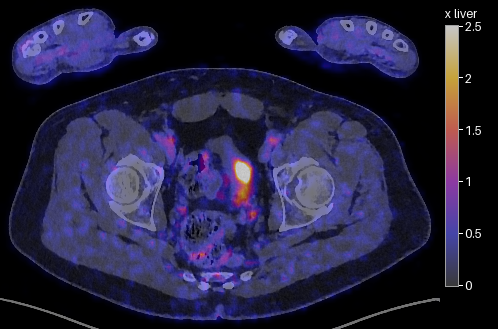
FDG PET/CT, axial view; fused image.
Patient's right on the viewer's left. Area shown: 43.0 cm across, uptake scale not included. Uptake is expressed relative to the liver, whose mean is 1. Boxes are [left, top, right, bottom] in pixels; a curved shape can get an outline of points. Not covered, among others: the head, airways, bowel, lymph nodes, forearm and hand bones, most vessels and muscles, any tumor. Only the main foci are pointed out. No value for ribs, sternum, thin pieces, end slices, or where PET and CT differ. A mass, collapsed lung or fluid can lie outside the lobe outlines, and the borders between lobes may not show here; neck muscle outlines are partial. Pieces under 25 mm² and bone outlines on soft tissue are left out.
The slice passes through the pelvis.
[{"structure": "bladder", "location": "[207, 135, 252, 200]", "uptake": "peak above the display maximum of 2.5 x liver"}, {"structure": "left external iliac or femoral artery", "location": "[271, 133, 282, 143]"}, {"structure": "right external iliac or femoral artery", "location": "[155, 133, 167, 143]"}, {"structure": "left external iliac or femoral vein", "location": "[258, 142, 271, 163]"}, {"structure": "right external iliac or femoral vein", "location": "[163, 141, 174, 161]"}, {"structure": "left gluteus maximus", "location": "outline 383,205 388,214 387,230 379,243 370,249 315,270 271,292 249,289 255,276 281,256 300,245 334,238 370,218", "uptake": "about 0.3 x liver"}, {"structure": "right gluteus maximus", "location": "outline 55,202 78,227 113,236 124,244 157,256 185,282 187,294 168,294 110,270 81,263 52,249 44,228", "uptake": "about 0.2 x liver"}, {"structure": "left gluteus medius", "location": "[343, 150, 382, 223]", "uptake": "about 0.3 x liver"}, {"structure": "right gluteus medius", "location": "[55, 139, 93, 224]", "uptake": "about 0.3 x liver"}, {"structure": "left gluteus minimus", "location": "[331, 147, 354, 220]", "uptake": "about 0.3 x liver"}, {"structure": "right gluteus minimus", "location": "outline 92,164 96,168 100,195 117,218 101,212 87,193 83,173", "uptake": "about 0.3 x liver"}, {"structure": "left iliopsoas muscle", "location": "[274, 119, 326, 160]", "uptake": "about 0.2 x liver"}, {"structure": "right iliopsoas muscle", "location": "[112, 119, 160, 160]", "uptake": "about 0.2 x liver"}, {"structure": "left pelvic bone around the acetabulum", "location": "[272, 158, 332, 232]", "uptake": "about 0.2 x liver"}, {"structure": "right iliac bone and acetabulum", "location": "[110, 155, 165, 231]", "uptake": "about 0.2 x liver"}, {"structure": "sacrum", "location": "[184, 273, 232, 289] and [239, 272, 251, 278]"}, {"structure": "left femur", "location": "[293, 164, 337, 208]", "uptake": "about 0.2 x liver"}, {"structure": "right femur", "location": "[104, 166, 142, 203]", "uptake": "about 0.2 x liver"}]
On PET there is increased uptake at [235, 161, 249, 183], in or next to the bladder (peak above the display maximum of 2.5 x liver).